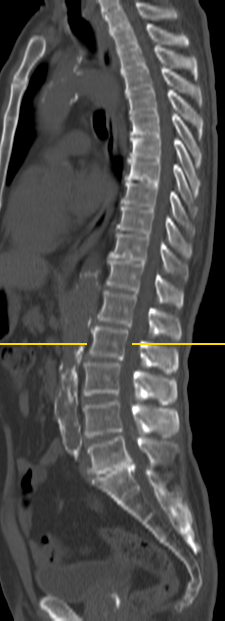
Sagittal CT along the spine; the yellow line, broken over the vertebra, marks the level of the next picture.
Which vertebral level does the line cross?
The line runs through the body of L2.
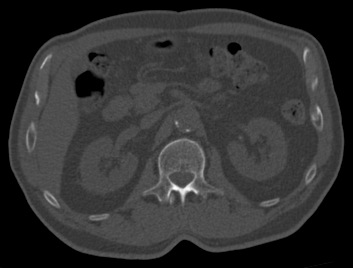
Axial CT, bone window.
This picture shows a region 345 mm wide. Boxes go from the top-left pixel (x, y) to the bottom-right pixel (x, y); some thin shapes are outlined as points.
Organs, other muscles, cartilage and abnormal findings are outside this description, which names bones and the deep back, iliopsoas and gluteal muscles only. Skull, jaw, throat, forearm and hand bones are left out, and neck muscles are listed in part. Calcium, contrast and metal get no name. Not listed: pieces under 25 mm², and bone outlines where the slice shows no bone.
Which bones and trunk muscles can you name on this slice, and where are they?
Anatomy:
- L2 vertebra: (142, 138) to (221, 203)
- Left 10th rib: (311, 105) to (323, 129)
- Left 11th rib: (305, 164) to (315, 183)
- Left 12th rib: (261, 198) to (278, 205)
- Right 9th rib: (36, 94) to (39, 103)
- Right 10th rib: (27, 122) to (35, 151)
- Right 11th rib: (43, 190) to (58, 206)
- Right 12th rib: (90, 213) to (107, 220)
- Left deep back muscles: (188, 195) to (258, 234)
- Right deep back muscles: (105, 201) to (178, 240)
- Left psoas: (208, 150) to (223, 180)
- Right psoas: (142, 159) to (153, 183)